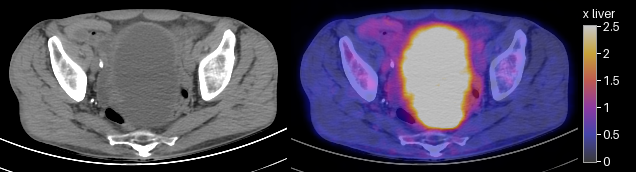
FDG PET/CT, transverse slice; CT on the left, PET fused with CT on the right.
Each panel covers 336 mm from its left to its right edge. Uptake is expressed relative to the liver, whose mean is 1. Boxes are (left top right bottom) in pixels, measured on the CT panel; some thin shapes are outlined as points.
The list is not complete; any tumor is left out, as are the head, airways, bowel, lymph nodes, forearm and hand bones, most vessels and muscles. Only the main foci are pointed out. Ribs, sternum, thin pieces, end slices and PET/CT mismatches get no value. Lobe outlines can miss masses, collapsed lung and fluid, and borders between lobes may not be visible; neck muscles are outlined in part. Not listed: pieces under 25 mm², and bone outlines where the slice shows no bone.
Pelvic level.
[{"structure": "urinary bladder", "location": "(115 28 174 126)", "uptake": "peak above 2.5 times the liver's mean, the top of the scale"}, {"structure": "left external iliac artery", "location": "(186 43 191 53)"}, {"structure": "right external iliac artery", "location": "(98 57 103 66)"}, {"structure": "left external iliac vein", "location": "(184 54 194 71)"}, {"structure": "right external iliac vein", "location": "(91 61 98 72)"}, {"structure": "left gluteus maximus", "location": "outline 268,89 272,97 272,113 267,121 189,147 178,145 182,138 218,115 244,106", "uptake": "mean uptake 0.4 times the liver's"}, {"structure": "right gluteus maximus", "location": "(21 98 108 150)", "uptake": "mean uptake 0.4 times the liver's"}, {"structure": "left gluteus medius", "location": "(220 36 272 108)", "uptake": "mean uptake 0.4 times the liver's"}, {"structure": "right gluteus medius", "location": "outline 25,42 30,46 29,65 33,73 54,101 71,113 71,117 47,104 31,100 16,85 13,77 14,63 20,46", "uptake": "mean uptake 0.4 times the liver's"}, {"structure": "left gluteus minimus", "location": "outline 241,34 249,37 250,60 235,88 224,95 238,61", "uptake": "mean uptake 0.3 times the liver's"}, {"structure": "right gluteus minimus", "location": "outline 36,38 42,42 49,70 66,97 52,90 36,70 33,62 33,42", "uptake": "mean uptake 0.4 times the liver's"}, {"structure": "left iliopsoas", "location": "outline 224,19 232,25 223,32 212,51 195,59 192,54 195,44", "uptake": "mean uptake 0.5 times the liver's"}, {"structure": "right iliopsoas", "location": "outline 50,27 54,27 69,41 90,50 91,59 85,68 79,67 72,60 59,40 49,33", "uptake": "mean uptake 0.4 times the liver's"}, {"structure": "left ilium", "location": "(199 30 234 99)", "uptake": "mean uptake 0.6 times the liver's"}, {"structure": "right ilium", "location": "(48 37 86 100)", "uptake": "mean uptake 0.8 times the liver's"}, {"structure": "sacrum", "location": "(108 132 176 156)", "uptake": "mean uptake 0.5 times the liver's"}]